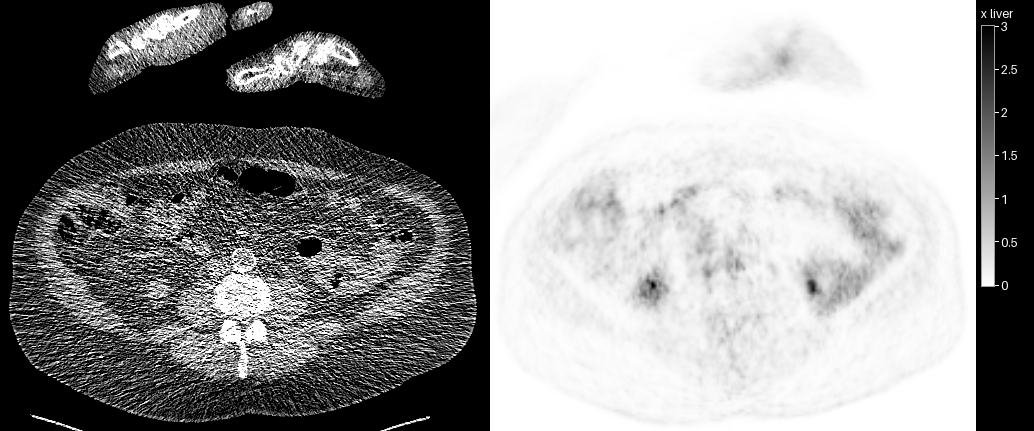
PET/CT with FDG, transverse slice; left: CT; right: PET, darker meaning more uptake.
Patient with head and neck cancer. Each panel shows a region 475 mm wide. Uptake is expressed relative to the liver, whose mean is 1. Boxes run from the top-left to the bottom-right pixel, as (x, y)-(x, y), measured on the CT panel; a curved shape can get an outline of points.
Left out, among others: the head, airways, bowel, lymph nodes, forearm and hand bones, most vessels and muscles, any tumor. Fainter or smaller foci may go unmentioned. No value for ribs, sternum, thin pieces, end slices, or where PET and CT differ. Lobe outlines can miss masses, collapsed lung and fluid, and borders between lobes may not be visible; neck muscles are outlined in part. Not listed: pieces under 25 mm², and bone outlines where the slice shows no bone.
The slice passes through the abdomen.
| Structure | Location | Uptake |
|---|---|---|
| right kidney | (145, 279)-(170, 302) | about 1.5 x liver |
| aorta | (230, 248)-(255, 273) | about 0.8 x liver |
| IVC | (207, 259)-(229, 276) | about 0.8 x liver |
| left paraspinal muscles | (251, 332)-(313, 377) | about 0.2 x liver |
| right paraspinal muscles | (173, 337)-(236, 377) | about 0.2 x liver |
| left psoas muscle | (274, 278)-(305, 319) | about 0.2 x liver |
| right psoas muscle | (178, 281)-(213, 323) | about 0.2 x liver |
| vertebrae (parts of two levels) | (217, 276)-(267, 314) and (220, 320)-(234, 341) and (254, 321)-(266, 339) and outline (234, 326) (240, 332) (240, 339) (245, 348) (246, 374) (244, 376) (240, 375) (238, 369) (241, 344) (226, 339) (229, 329) and (246, 327)-(260, 340) | - |
On PET there is increased uptake at (160, 282)-(165, 288), in or next to the right kidney (peak above the display maximum of 3 x liver).
Further areas of uptake in the abdomen or pelvis: (319, 281)-(325, 292); up to 2.7 x liver.